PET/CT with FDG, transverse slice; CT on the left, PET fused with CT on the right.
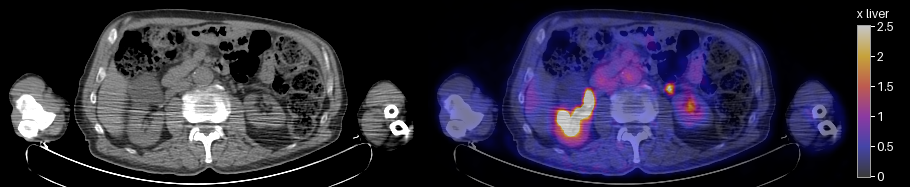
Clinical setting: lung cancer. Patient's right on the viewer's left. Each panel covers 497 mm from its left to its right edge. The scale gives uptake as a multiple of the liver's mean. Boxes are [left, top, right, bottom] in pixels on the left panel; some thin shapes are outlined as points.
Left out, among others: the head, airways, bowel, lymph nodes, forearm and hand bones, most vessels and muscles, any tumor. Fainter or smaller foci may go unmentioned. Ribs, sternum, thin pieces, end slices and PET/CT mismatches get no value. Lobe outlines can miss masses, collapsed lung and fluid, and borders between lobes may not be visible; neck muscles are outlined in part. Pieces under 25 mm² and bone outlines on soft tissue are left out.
Abdominal level.
[{"structure": "left kidney", "location": "[244, 94, 284, 126]"}, {"structure": "right kidney", "location": "[128, 93, 163, 146]", "uptake": "over 2.5 x liver, where the scale ends"}, {"structure": "liver", "location": "[97, 65, 127, 134]"}, {"structure": "pancreas", "location": "[180, 57, 192, 67]"}, {"structure": "stomach", "location": "[188, 25, 224, 43]", "uptake": "mean uptake 0.5 times the liver's"}, {"structure": "aorta", "location": "[192, 66, 213, 85]", "uptake": "mean uptake 1.0 times the liver's"}, {"structure": "inferior vena cava", "location": "[175, 77, 189, 89]"}, {"structure": "left deep back muscles", "location": "[213, 138, 265, 165]", "uptake": "mean uptake 0.3 times the liver's"}, {"structure": "right deep back muscles", "location": "[146, 142, 203, 167]", "uptake": "mean uptake 0.5 times the liver's"}, {"structure": "left psoas", "location": "[230, 100, 243, 130]"}, {"structure": "right psoas", "location": "[166, 100, 181, 133]", "uptake": "mean uptake 0.4 times the liver's"}, {"structure": "right humerus", "location": "[15, 95, 54, 129]", "uptake": "mean uptake 0.2 times the liver's"}, {"structure": "vertebrae (parts of two levels)", "location": "[183, 97, 228, 122] and [215, 126, 223, 136] and [189, 128, 197, 140] and outline 214,132 217,133 218,137 213,139 209,144 210,161 207,162 203,142 194,138 196,133 207,137"}, {"structure": "right ribs", "location": "[97, 71, 104, 80] and [91, 94, 95, 103] and [95, 125, 102, 132] and [127, 149, 134, 153]"}]
On PET there is increased uptake at [239, 85, 243, 91], in or next to the left kidney (peak over 2.5 x liver, where the scale ends). On PET there is increased uptake at [128, 90, 166, 136], in or next to the right kidney (peak over 2.5 x liver, where the scale ends).